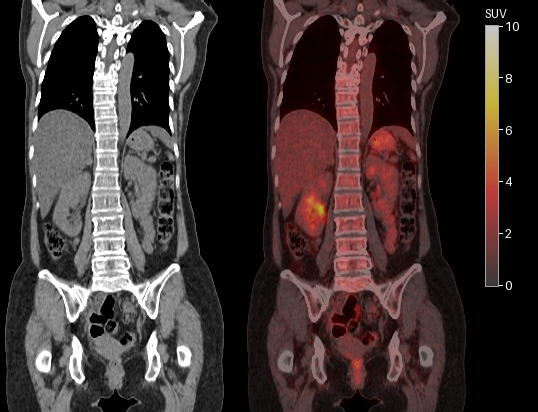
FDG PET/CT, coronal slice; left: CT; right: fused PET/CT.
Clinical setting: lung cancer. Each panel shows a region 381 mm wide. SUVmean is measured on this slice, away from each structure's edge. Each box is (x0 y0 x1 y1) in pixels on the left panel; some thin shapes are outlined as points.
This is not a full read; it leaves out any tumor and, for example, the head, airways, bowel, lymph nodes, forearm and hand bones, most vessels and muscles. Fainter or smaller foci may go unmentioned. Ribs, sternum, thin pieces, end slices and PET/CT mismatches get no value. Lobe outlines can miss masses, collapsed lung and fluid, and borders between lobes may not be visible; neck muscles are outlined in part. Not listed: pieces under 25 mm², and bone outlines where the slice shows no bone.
The plane lies in the back part of the trunk.
Right adrenal gland: (85 155 91 166). Left kidney (124 155 156 218): SUVmean 2.3. Right kidney, (52 172 89 235), SUVmean 2.7. Liver, (34 110 92 216) and (150 127 165 136), SUVmean 1.8. Left lower lobe, (131 54 170 134), SUVmean 0.6. The right lower lobe is at (37 52 95 123) and (90 125 94 128), SUVmean 0.5. Left upper lobe, (128 21 168 66), SUVmean 0.5. The right upper lobe is at (49 17 97 59), SUVmean 0.4. Pancreas at (150 157 154 160). Spleen: (168 152 173 158) and (150 131 158 136). Stomach (127 129 153 151): SUVmean 3.6 away from the focus. Aorta, (117 52 133 141), SUVmean 1.5. The portal and splenic vein is at (143 154 145 158) and (148 157 152 158). Left deep back muscles, (121 0 137 21), SUVmean 0.9. Right deep back muscles, (96 0 114 20), SUVmean 0.7. The left gluteus maximus is at (180 305 200 353) and (173 363 198 411), SUVmean 0.7. The right gluteus maximus is at (34 373 53 409) and (26 316 39 353), SUVmean 0.6. Left gluteus medius (160 273 184 330): SUVmean 0.6. Right gluteus medius, (35 279 63 338), SUVmean 0.6. The left psoas is at outline 122,197 124,197 130,213 130,222 135,239 142,251 142,257 144,258 142,267 138,267 129,250 127,228 124,224 125,210 121,203, SUVmean 0.7. Right psoas (75 206 90 272): SUVmean 0.9. The left ilium is at outline 174,262 178,266 178,271 173,272 165,281 159,292 156,315 155,317 150,317 140,303 149,285, SUVmean 1.1. Left hip bone (145 331 159 381): SUVmean 1.0. Right ilium outline 41,270 48,270 55,279 64,283 67,287 74,288 82,308 72,321 69,321 67,317 65,303 59,290 46,278 38,276 38,272: SUVmean 1.1. Right hip bone, (69 337 83 383), SUVmean 0.8. The sacrum is at (91 275 148 302) and (75 285 89 304), SUVmean 2.1. Left femur, (177 345 190 366), SUVmean 0.3. The right femur is at (35 350 50 372), SUVmean 0.4. Left scapula, outline 197,11 201,13 202,20 199,21 196,25 189,27 183,36 183,55 180,74 178,80 175,81 175,77 178,74 181,63 181,36 179,30 175,27 175,24 180,28 183,28 188,22 192,20 193,15, SUVmean 0.8. Right scapula outline 32,0 40,0 42,8 47,15 53,15 54,13 57,15 51,18 44,28 40,41 39,66 37,65 37,56 44,21 33,5: SUVmean 0.9. Vertebrae (parts of 17 levels), (115 4 120 12) and (133 11 136 14) and (112 15 120 23) and (99 19 132 36) and (102 34 111 42) and (117 36 125 44) and (101 47 105 57) and (114 51 118 59) and (95 62 104 76) and (106 64 114 76) and (93 77 113 89) and (93 92 113 104) and (95 105 116 119) and (95 120 117 136) and (95 137 117 151) and (95 154 117 169) and (92 172 119 188) and (91 193 120 212) and (92 215 123 235) and (93 238 123 254) and (92 257 129 274), SUVmean 2.1. Right ribs: (91 15 100 23) and (62 17 74 25) and (97 28 102 35) and (51 32 59 44) and (98 43 101 51) and (44 52 50 63) and (95 56 98 66) and (38 71 43 83) and (35 92 39 106) and (33 116 36 132) and (29 146 32 158) and (33 174 34 186). Left ribs at (133 21 138 27) and (160 26 168 35) and (125 36 129 40) and (167 43 172 55) and (120 47 124 55) and (116 60 119 70) and (169 62 173 74) and (115 75 117 81) and (169 81 173 93) and (169 97 172 109) and (169 116 173 132) and (174 144 177 156) and (176 176 178 186).
Increased uptake in or close to the right kidney lies at (63 197 83 220); peak SUV 7.6 in this picture.
A focus of increased uptake lies over the stomach, at (132 139 136 145); peak SUV 4.9 in this picture.
There is also increased uptake at (112 361 116 368) (peak SUV 4.9 in this picture), outside the named organs.